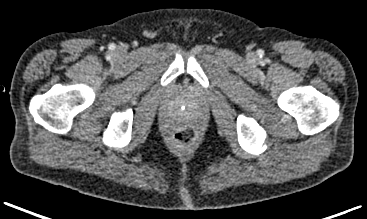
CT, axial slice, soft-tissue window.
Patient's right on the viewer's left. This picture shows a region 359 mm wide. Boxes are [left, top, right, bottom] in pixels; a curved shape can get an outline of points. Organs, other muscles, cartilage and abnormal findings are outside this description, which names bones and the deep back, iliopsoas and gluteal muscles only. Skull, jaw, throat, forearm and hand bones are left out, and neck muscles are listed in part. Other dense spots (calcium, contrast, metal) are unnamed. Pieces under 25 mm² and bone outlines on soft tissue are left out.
The slice passes through the pelvis.
| Structure | Location |
|---|---|
| left ischium | [237, 115, 265, 154] |
| left pubic body | [188, 57, 208, 88] |
| right ischium | [103, 109, 133, 148] |
| right pubic body | [162, 55, 182, 85] |
| left femur | [277, 86, 338, 134] |
| right femur | [30, 83, 96, 133] |
| left gluteus maximus | [202, 137, 331, 191] |
| right gluteus maximus | [31, 135, 162, 191] |
| left iliopsoas | [268, 64, 296, 85] |
| right iliopsoas | [71, 55, 100, 80] |